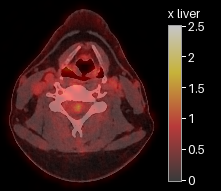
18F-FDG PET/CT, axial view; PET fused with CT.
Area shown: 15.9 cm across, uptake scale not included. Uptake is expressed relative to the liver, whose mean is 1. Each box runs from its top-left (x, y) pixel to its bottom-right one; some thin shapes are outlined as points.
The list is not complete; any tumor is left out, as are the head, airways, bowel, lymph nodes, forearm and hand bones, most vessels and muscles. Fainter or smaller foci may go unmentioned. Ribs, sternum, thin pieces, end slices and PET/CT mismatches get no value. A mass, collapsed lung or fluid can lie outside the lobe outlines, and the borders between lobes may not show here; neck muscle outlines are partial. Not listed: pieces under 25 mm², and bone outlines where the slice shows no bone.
The slice passes through the middle of the neck.
[{"structure": "cervical vertebra", "location": "(46, 83) to (102, 101) and (48, 102) to (81, 136) and (83, 103) to (107, 119)", "uptake": "mean uptake 0.7 times the liver's"}]